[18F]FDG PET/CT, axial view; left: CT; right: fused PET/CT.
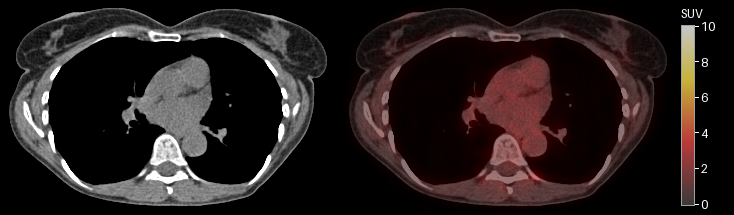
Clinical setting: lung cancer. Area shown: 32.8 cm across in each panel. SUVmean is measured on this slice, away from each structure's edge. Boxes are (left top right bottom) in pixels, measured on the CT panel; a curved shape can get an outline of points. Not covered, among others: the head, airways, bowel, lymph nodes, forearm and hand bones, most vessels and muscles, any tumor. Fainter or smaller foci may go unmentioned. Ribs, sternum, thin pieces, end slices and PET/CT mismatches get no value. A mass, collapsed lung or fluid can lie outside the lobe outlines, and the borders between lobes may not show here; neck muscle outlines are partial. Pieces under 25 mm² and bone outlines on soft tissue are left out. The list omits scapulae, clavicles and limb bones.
Chest.
| Structure | Location | Uptake |
|---|---|---|
| left lower lobe | (187 116 280 182) and (202 121 217 130) | SUVmean about 0.3 |
| right lower lobe | (48 88 163 183) | SUVmean about 0.3 |
| right middle lobe | (79 77 144 112) | SUVmean about 0.2 |
| left upper lobe | (184 39 281 127) | SUVmean about 0.3 |
| right upper lobe | (52 37 186 92) | SUVmean about 0.3 |
| left atrium | (153 101 200 126) | SUVmean about 1.8 |
| aorta | (155 71 183 96) and (182 131 206 157) | SUVmean about 1.8 |
| main pulmonary artery | (182 59 209 86) | SUVmean about 1.7 |
| left deep back muscles | (175 182 212 200) | SUVmean about 1.0 |
| right deep back muscles | (132 181 164 198) | SUVmean about 1.2 |
| sternum | (150 32 180 41) | - |
| vertebrae (parts of two levels) | (151 135 184 165) and (145 173 187 183) and (166 187 172 192) | SUVmean about 1.5 |
| right ribs | (95 33 114 41) and (50 68 58 80) and (42 93 47 104) and (42 111 47 124) and (48 131 55 152) and (62 161 91 189) | - |
| left ribs | (266 61 277 75) and (281 88 286 98) and (282 105 288 115) and (278 125 283 141) and (249 156 269 184) and (184 162 198 179) | - |